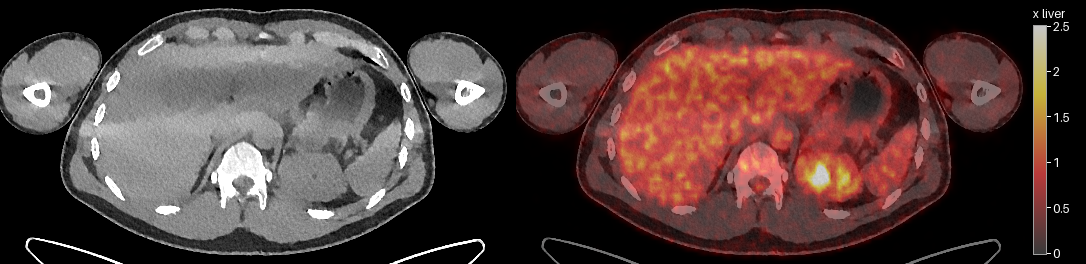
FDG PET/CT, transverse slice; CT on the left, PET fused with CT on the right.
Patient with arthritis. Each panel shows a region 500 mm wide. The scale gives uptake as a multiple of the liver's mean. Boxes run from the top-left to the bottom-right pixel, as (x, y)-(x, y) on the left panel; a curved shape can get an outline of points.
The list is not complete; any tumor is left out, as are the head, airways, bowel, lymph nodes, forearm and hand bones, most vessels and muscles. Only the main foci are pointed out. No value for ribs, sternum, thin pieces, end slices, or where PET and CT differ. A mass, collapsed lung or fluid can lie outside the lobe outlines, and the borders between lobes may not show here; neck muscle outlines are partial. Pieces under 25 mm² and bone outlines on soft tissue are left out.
Abdominal level.
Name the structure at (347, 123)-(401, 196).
Spleen, about 0.8 x liver.
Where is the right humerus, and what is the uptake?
At (23, 81)-(51, 106); about 0.2 x liver.
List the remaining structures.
Pancreas: (292, 111)-(317, 131)
Left paraspinal muscles: (248, 199)-(320, 238); about 0.2 x liver
Liver: (100, 43)-(349, 202); here 1.0 times the whole liver's mean
Right ribs: (138, 36)-(162, 55) and (107, 73)-(119, 91) and (95, 105)-(103, 124) and (92, 139)-(99, 160) and (212, 173)-(217, 182) and (106, 178)-(123, 200) and (156, 205)-(180, 214)
Right paraspinal muscles: (164, 196)-(237, 235); about 0.2 x liver
IVC: (212, 117)-(237, 137); about 0.9 x liver
Left humerus: (456, 80)-(484, 105); about 0.2 x liver
Left kidney: (279, 152)-(346, 200); about 1.5 x liver
Right adrenal: (199, 140)-(218, 166)
Left adrenal: (287, 137)-(294, 145)
Vertebra: (218, 143)-(268, 208); about 0.8 x liver
Aorta: (252, 118)-(278, 146); about 0.8 x liver
Stomach with its contents: (310, 64)-(375, 137); about 0.3 x liver
Left ribs: (372, 48)-(388, 67) and (401, 84)-(410, 101) and (406, 119)-(413, 138) and (398, 148)-(407, 167) and (267, 172)-(271, 181) and (366, 190)-(384, 208) and (308, 210)-(332, 218)
On PET there is increased uptake at (294, 164)-(312, 186), in or next to the left kidney (peak above the display maximum of 2.5 x liver).